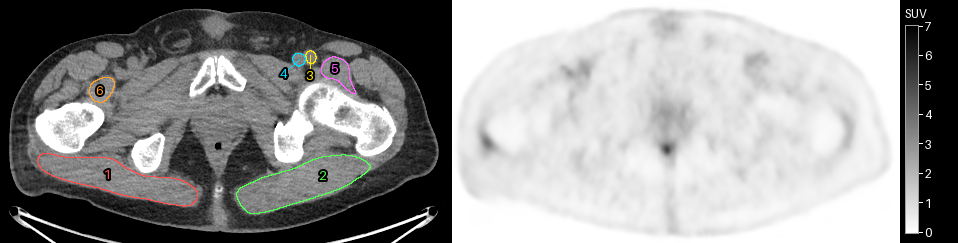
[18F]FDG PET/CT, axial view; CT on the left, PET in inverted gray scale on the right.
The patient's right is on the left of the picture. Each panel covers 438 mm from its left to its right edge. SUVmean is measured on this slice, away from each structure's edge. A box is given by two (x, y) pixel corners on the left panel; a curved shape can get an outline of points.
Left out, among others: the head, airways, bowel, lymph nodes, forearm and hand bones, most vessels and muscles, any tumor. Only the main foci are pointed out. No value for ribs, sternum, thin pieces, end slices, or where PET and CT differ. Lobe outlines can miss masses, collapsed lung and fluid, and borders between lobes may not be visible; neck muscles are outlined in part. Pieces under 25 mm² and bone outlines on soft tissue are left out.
The slice passes through the pelvis.
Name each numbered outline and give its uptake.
1: right gluteus maximus, SUVmean 0.7
2: left gluteus maximus, SUVmean 0.6
3: left femoral artery
4: left femoral vein
5: left iliopsoas, SUVmean 0.7
6: right iliopsoas, SUVmean 0.7
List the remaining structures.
Left ischium: (274, 112)-(312, 162); SUVmean 0.7
Left pubic bone: (217, 56)-(245, 91); SUVmean 0.9
Right ischium: (132, 134)-(163, 172); SUVmean 0.9
Right pubic bone: (190, 58)-(214, 96); SUVmean 1.0
Left femur: (298, 82)-(395, 155); SUVmean 0.5
Right femur: (36, 103)-(104, 152); SUVmean 0.4
Further areas of uptake in the abdomen or pelvis: (211, 145)-(217, 152); peak SUV 5.2 in this picture.